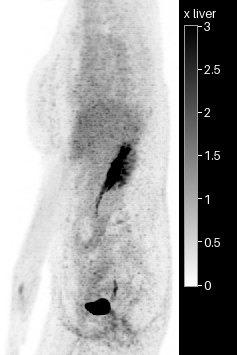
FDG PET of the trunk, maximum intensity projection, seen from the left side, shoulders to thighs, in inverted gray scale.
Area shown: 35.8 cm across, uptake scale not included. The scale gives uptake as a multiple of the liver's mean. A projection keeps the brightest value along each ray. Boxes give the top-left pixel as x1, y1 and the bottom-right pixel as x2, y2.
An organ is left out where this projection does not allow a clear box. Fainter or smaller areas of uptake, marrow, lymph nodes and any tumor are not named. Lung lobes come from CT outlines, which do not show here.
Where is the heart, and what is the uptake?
At x1=72 y1=63 x2=116 y2=113; peak uptake 1.7 times the liver's mean.
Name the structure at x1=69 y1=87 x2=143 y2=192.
Liver, projected value about 1.4 x the liver's mean.
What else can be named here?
Urinary bladder: x1=78 y1=291 x2=114 y2=316; peak over 3 x liver, where the scale ends
Kidney region: x1=105 y1=130 x2=141 y2=192; peak over 3 x liver, where the scale ends